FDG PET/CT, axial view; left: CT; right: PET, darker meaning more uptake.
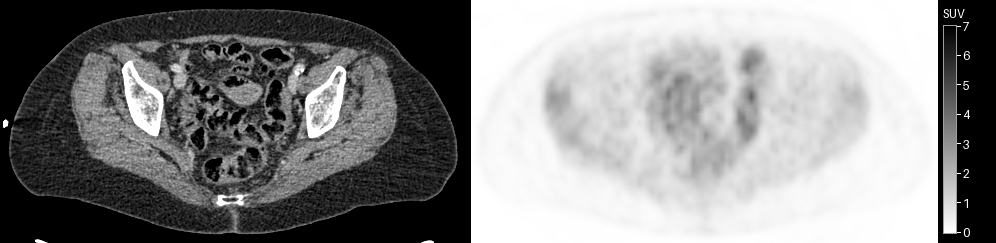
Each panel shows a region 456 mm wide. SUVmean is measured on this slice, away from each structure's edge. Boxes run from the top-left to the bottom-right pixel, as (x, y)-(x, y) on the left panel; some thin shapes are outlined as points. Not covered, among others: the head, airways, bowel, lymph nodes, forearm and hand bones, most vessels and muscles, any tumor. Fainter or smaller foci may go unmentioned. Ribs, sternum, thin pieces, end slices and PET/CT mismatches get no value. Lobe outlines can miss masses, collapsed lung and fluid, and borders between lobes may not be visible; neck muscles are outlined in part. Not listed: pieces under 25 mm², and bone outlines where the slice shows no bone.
Pelvic level.
Left external iliac artery: (294, 63)-(304, 74). The right external iliac artery is at (170, 64)-(181, 71). Left external iliac vein: (288, 72)-(298, 93). Right external iliac vein: (174, 70)-(186, 88). Left gluteus maximus, outline (364, 138) (375, 143) (369, 159) (334, 171) (292, 196) (281, 199) (267, 196) (277, 181) (325, 150), SUVmean about 1.0. Right gluteus maximus outline (85, 129) (149, 149) (186, 177) (201, 192) (202, 202) (180, 199) (152, 180) (94, 156) (86, 148): SUVmean about 1.3. The left gluteus medius is at (328, 66)-(393, 143), SUVmean about 1.3. The right gluteus medius is at (74, 67)-(124, 136), SUVmean about 1.8. Left gluteus minimus outline (357, 66) (364, 70) (358, 99) (344, 125) (334, 131) (347, 99) (351, 70): SUVmean about 0.8. Right gluteus minimus, outline (105, 63) (115, 67) (119, 94) (129, 110) (133, 125) (117, 113) (111, 102) (102, 73), SUVmean about 0.9. Left iliopsoas outline (344, 49) (350, 54) (346, 63) (337, 65) (315, 88) (309, 91) (300, 88) (300, 80) (316, 64): SUVmean about 0.8. Right iliopsoas, (117, 49)-(167, 89), SUVmean about 0.9. Left ilium, (305, 66)-(346, 137), SUVmean about 1.1. The right ilium is at (122, 63)-(162, 136), SUVmean about 1.1. Coccyx or lowest sacrum: (216, 195)-(246, 205).